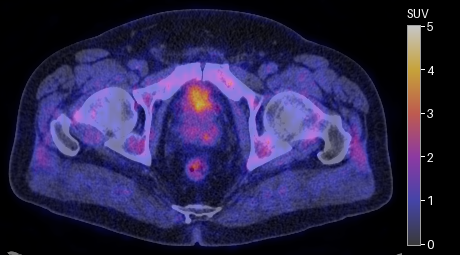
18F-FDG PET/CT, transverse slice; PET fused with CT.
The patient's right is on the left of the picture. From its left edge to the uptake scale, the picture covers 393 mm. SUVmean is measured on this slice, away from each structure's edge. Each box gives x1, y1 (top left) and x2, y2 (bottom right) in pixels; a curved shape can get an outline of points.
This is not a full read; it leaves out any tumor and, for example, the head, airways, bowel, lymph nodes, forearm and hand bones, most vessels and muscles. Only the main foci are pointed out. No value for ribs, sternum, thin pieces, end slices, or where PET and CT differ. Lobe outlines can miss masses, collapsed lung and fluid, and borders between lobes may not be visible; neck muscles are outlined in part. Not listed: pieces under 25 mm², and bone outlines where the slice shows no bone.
Pelvis.
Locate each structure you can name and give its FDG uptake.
| Structure | Location | Uptake |
|---|---|---|
| urinary bladder | x1=181 y1=84 x2=215 y2=112 | peak SUV 4.4 in this picture |
| left femoral artery | x1=268 y1=62 x2=277 y2=72 | - |
| right femoral artery | x1=128 y1=59 x2=137 y2=69 | - |
| left femoral vein | x1=258 y1=65 x2=268 y2=77 | - |
| right femoral vein | x1=137 y1=61 x2=148 y2=74 | - |
| left gluteus maximus | x1=220 y1=158 x2=368 y2=226 | SUVmean about 0.8 |
| right gluteus maximus | x1=32 y1=153 x2=173 y2=225 | SUVmean about 0.8 |
| right gluteus medius | x1=43 y1=118 x2=48 y2=129 | - |
| left iliopsoas | x1=274 y1=67 x2=322 y2=104 | SUVmean about 1.0 |
| right iliopsoas | x1=91 y1=59 x2=128 y2=81 | SUVmean about 0.8 |
| left hip bone | outline 206,64 227,65 238,81 262,96 254,123 260,132 267,130 287,141 290,145 287,152 249,171 246,166 251,152 248,102 244,97 232,100 203,80 | SUVmean about 1.6 |
| right hip bone | outline 191,62 199,64 199,78 186,81 170,97 160,101 151,113 148,132 150,164 132,160 109,148 106,144 109,138 132,127 136,130 145,118 145,110 132,92 162,81 177,65 | SUVmean about 1.3 |
| sacrum | x1=172 y1=204 x2=221 y2=221 | - |
| left femur | x1=263 y1=90 x2=351 y2=163 | SUVmean about 0.8 |
| right femur | x1=50 y1=87 x2=136 y2=154 | SUVmean about 0.8 |
Increased uptake in or close to the urinary bladder lies at x1=196 y1=102 x2=202 y2=107; peak SUV 4.4 in this picture.